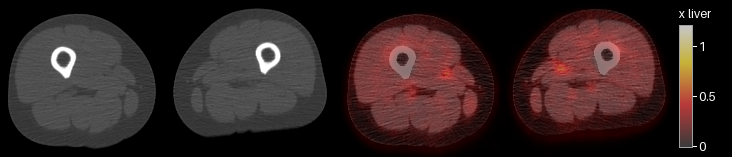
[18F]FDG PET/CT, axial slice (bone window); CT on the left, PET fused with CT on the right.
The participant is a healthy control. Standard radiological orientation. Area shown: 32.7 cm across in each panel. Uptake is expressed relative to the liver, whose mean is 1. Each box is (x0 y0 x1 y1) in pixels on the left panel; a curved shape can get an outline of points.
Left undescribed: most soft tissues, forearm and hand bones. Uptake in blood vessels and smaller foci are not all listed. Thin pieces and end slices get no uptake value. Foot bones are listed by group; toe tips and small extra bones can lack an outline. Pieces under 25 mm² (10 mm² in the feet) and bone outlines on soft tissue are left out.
The slice passes through the thighs.
| Structure | Location | Uptake |
|---|---|---|
| left femur | (255 41 280 74) | about 0.1 x liver |
| right femur | (50 45 76 78) | about 0.1 x liver |